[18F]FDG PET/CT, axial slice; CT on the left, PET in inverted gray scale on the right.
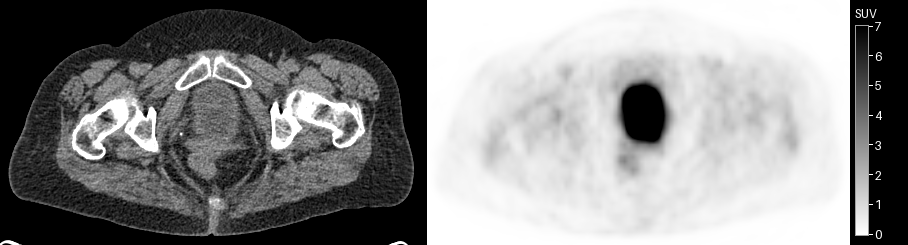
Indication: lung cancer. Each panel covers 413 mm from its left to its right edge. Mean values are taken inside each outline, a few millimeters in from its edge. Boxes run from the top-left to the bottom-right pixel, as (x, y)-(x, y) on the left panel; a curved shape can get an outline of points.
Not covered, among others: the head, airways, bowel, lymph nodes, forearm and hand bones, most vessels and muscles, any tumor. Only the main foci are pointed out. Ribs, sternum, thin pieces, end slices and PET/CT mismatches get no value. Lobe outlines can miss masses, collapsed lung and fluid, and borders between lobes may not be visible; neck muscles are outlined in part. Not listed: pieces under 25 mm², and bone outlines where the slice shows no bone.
Pelvic level.
Anatomy and uptake:
Urinary bladder: (191, 81)-(238, 133); peak above SUV 7, the top of the scale
Left femoral artery: (290, 61)-(297, 70)
Right femoral artery: (130, 63)-(138, 71)
Left gluteus maximus: (236, 146)-(366, 213); SUVmean 0.7
Right gluteus maximus: (62, 158)-(192, 213); SUVmean 0.7
Left iliopsoas: (298, 68)-(332, 94); SUVmean 1.1
Right iliopsoas: (96, 72)-(127, 97); SUVmean 0.9
Left acetabulum and ischium: (270, 103)-(301, 148); SUVmean 1.3
Left pubic bone: (213, 55)-(250, 88); SUVmean 1.8
Right acetabulum and ischium: (125, 108)-(158, 151); SUVmean 1.5
Right pubic bone: (176, 55)-(210, 90); SUVmean 1.9
Coccyx or lowest sacrum: (210, 197)-(221, 208)
Left femur: (284, 89)-(364, 147); SUVmean 1.3
Right femur: (71, 94)-(140, 159); SUVmean 1.1